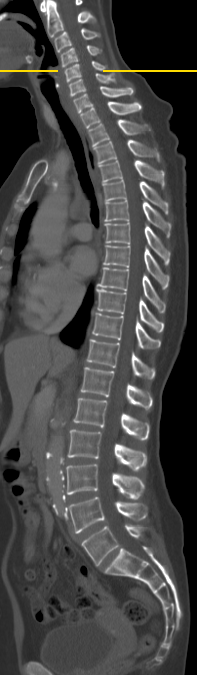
The yellow line on this side view shows where the following axial slice lies.
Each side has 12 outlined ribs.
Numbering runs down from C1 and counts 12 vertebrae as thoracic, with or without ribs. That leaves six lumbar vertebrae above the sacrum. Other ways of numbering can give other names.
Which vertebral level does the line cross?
Level: C5.
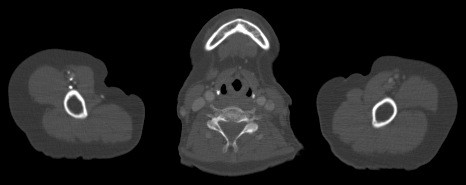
Axial CT, bone window.
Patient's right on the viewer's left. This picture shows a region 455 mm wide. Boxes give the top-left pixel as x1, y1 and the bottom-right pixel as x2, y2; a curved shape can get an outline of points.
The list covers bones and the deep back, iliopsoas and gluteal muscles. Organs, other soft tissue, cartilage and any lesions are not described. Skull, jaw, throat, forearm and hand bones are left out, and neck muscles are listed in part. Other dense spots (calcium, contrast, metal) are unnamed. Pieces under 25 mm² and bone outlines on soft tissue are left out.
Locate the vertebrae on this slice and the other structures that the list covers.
The C5 vertebra is at outline 212,107 218,110 228,107 254,110 247,118 260,118 238,122 219,119 218,126 229,142 224,152 222,148 227,140 220,132 207,126 208,120 212,119 207,114 215,115 and x1=238 y1=122 x2=257 y2=136 and x1=232 y1=140 x2=237 y2=152. Left humerus: x1=371 y1=97 x2=396 y2=129. The right humerus is at x1=63 y1=85 x2=87 y2=119.